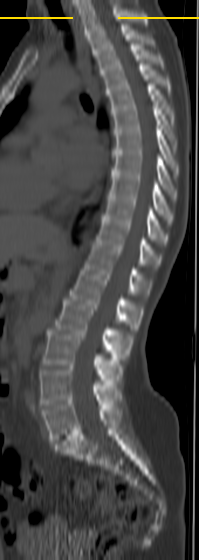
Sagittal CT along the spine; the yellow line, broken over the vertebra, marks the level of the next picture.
Level: T1.
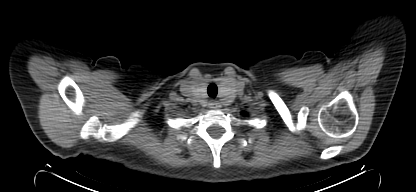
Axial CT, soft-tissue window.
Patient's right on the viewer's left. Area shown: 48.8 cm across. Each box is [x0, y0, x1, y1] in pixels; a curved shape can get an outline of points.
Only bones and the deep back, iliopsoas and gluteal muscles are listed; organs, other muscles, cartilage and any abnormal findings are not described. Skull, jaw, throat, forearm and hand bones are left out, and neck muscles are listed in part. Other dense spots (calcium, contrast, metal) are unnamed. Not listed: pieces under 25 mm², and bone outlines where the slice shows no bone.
T1 at outline 211,111 219,111 227,118 232,133 219,149 218,166 213,163 209,144 192,131 201,117. Part of T2: [240, 140, 246, 145] and [188, 138, 192, 143]. Left rib 1: [228, 114, 265, 127]. Right rib 1: [167, 115, 200, 128]. The left clavicle is at outline 271,93 274,93 281,100 300,133 295,132 288,126 272,100. Right clavicle: [102, 122, 133, 139]. Left humerus: [318, 91, 357, 138]. Right humerus: [59, 77, 83, 113]. Left scapula at [296, 108, 308, 132] and [322, 146, 340, 157]. Right scapula: [82, 117, 101, 137]. The left paraspinal muscles are at [221, 142, 242, 162]. Right paraspinal muscles at [188, 140, 209, 160].